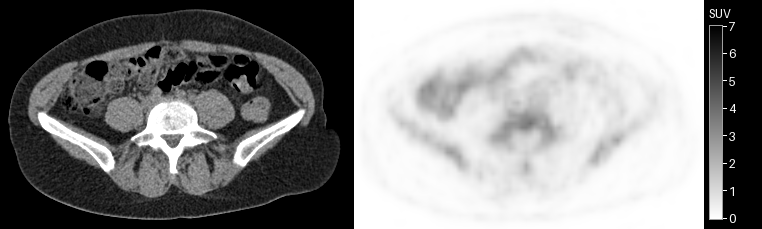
18F-FDG PET/CT, transverse slice; CT on the left, PET in inverted gray scale on the right.
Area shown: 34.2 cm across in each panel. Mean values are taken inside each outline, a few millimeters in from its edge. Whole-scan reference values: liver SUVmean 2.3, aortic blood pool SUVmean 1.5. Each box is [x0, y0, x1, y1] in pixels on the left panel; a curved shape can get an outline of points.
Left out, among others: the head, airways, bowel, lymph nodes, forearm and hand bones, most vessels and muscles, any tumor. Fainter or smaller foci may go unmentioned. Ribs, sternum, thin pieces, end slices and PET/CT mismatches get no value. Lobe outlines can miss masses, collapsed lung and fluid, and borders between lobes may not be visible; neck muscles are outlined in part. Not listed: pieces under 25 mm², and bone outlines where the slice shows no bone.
Lower abdomen, at the iliac crests.
Anatomy and uptake:
Left common iliac artery: [176, 89, 185, 97]
Right common iliac artery: [149, 87, 161, 97]
Left iliac vein: [160, 95, 171, 99]
Right iliac vein: [142, 96, 155, 108]
Left paraspinal muscles: [180, 153, 233, 192]; mean SUV 0.5
Right paraspinal muscles: [116, 152, 168, 194]; mean SUV 0.7
Right gluteus medius: outline 52,135 76,144 90,153 96,166 86,165 66,154 54,145; mean SUV 0.6
Left psoas muscle: [194, 92, 231, 126]; mean SUV 0.7
Right psoas muscle: [105, 98, 144, 129]; mean SUV 0.6
Right iliacus muscle: [72, 127, 101, 140]
Left iliac bone: outline 300,109 304,109 304,114 292,128 263,143 244,166 234,163 234,153 242,141 275,126; mean SUV 1.6
Right iliac bone: outline 39,112 110,150 115,161 113,168 106,172 90,152 43,128 37,117; mean SUV 1.8
Vertebra: outline 172,101 190,106 195,112 196,123 216,136 207,142 186,145 176,158 176,172 169,171 169,156 158,145 139,145 131,139 146,128 154,107; mean SUV 2.7